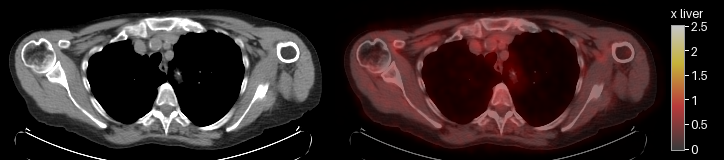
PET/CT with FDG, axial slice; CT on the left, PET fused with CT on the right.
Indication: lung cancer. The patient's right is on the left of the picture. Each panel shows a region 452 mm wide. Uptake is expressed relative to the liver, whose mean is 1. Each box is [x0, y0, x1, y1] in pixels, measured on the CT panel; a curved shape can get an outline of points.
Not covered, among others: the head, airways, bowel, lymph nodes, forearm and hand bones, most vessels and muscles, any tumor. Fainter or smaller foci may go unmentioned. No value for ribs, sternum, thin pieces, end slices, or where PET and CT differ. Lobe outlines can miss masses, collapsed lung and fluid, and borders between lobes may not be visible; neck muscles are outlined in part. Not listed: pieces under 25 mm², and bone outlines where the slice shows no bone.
Thoracic level.
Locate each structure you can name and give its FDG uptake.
Left lower lobe at [182, 108, 220, 125]. The left upper lobe is at [168, 31, 243, 116], mean uptake 0.1 times the liver's. Right upper lobe, [88, 40, 166, 123], mean uptake 0.2 times the liver's. Left deep back muscles: [169, 122, 187, 134]. The right deep back muscles are at [145, 121, 162, 133]. Right clavicle: [127, 21, 146, 36]. Left humerus [276, 41, 298, 62]: mean uptake 0.3 times the liver's. The right humerus is at [21, 39, 55, 72], mean uptake 0.2 times the liver's. Left scapula: outline 261,83 268,84 264,94 256,98 236,126 228,130 227,128 235,123 248,108. Right scapula outline 56,61 60,63 65,72 73,99 102,121 105,126 99,125 85,113 73,101 62,84 48,78 46,73 and [59, 40, 69, 47]: mean uptake 0.4 times the liver's. Sternum at [144, 18, 179, 30]. The vertebrae (parts of three levels) are at [161, 84, 170, 87] and [156, 87, 176, 106] and [170, 111, 187, 126] and [154, 113, 174, 132] and [144, 118, 153, 125], mean uptake 0.6 times the liver's. The right ribs are at [110, 33, 126, 42] and [90, 48, 101, 54] and [83, 62, 87, 70] and [84, 79, 90, 90] and [92, 99, 108, 118] and [137, 110, 152, 122]. Left ribs: [214, 27, 228, 34] and [235, 40, 243, 47] and [243, 58, 247, 68] and [240, 79, 246, 94] and [178, 109, 188, 122] and [201, 115, 227, 129].